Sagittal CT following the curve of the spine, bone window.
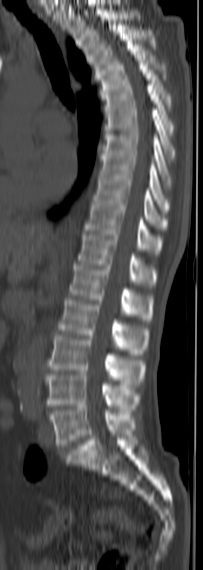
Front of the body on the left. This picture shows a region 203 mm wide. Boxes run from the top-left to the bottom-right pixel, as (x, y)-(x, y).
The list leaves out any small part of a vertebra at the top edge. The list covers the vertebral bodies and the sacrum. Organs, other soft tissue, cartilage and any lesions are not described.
C7 at (45, 0)-(54, 10) (cut by the top edge). T1: (56, 5)-(73, 24). The T2 vertebra is at (69, 20)-(89, 40). T3: (83, 35)-(102, 55). T4 at (93, 50)-(115, 74). T5: (101, 68)-(127, 89). T6 at (106, 89)-(134, 109). T7 at (107, 110)-(136, 129). T8 at (107, 134)-(137, 154). The T9 vertebra is at (101, 160)-(134, 179). T10: (95, 185)-(129, 204). T11 at (87, 210)-(123, 234). The T12 vertebra is at (81, 235)-(115, 264). The L1 vertebra is at (70, 270)-(107, 299). L2 at (62, 300)-(99, 334). The L3 vertebra is at (51, 338)-(89, 369). L4 at (47, 375)-(86, 404). L5 at (53, 408)-(89, 444). The sacrum and coccyx are at (66, 435)-(174, 559).